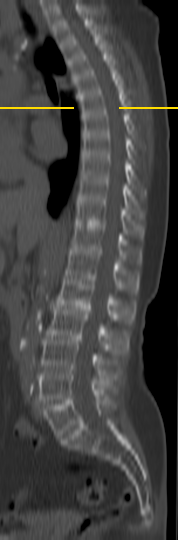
The yellow line on this side view shows where the following axial slice lies.
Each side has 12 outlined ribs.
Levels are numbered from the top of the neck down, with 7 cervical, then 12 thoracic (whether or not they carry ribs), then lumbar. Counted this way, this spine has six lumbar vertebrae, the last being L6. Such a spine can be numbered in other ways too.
The line crosses the T6 vertebral body.
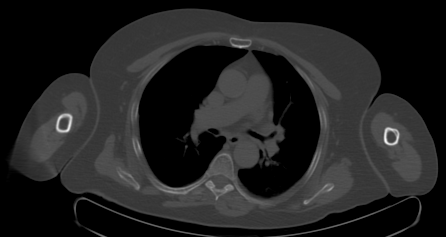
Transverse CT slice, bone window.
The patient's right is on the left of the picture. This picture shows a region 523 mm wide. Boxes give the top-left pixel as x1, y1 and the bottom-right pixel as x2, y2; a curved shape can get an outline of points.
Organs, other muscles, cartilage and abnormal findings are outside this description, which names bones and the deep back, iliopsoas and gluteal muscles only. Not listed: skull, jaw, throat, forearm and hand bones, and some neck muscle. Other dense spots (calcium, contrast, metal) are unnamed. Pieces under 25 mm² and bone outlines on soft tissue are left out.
T6 vertebra: x1=209 y1=153 x2=233 y2=178 and x1=206 y1=184 x2=232 y2=198. The part of T7 is at x1=206 y1=181 x2=214 y2=186 and x1=224 y1=184 x2=232 y2=188. The left 4th rib is at x1=296 y1=66 x2=313 y2=89. Left 5th rib: x1=318 y1=104 x2=325 y2=128. Left 6th rib at x1=307 y1=139 x2=322 y2=178. The left 7th rib is at outline 235,177 238,186 256,200 265,201 278,198 289,192 291,194 276,204 251,204 235,188 233,183. Right 4th rib: x1=144 y1=60 x2=165 y2=80. The right 5th rib is at x1=131 y1=102 x2=137 y2=122. Right 6th rib at x1=131 y1=132 x2=141 y2=156. The right 7th rib is at outline 143,167 155,180 170,188 191,185 207,172 208,177 203,183 186,193 173,193 155,186 142,171. Sternum: x1=229 y1=37 x2=251 y2=47. Left humerus: x1=383 y1=127 x2=399 y2=145. Right humerus: x1=56 y1=113 x2=72 y2=133. The left scapula is at x1=304 y1=183 x2=333 y2=203. The right scapula is at x1=118 y1=168 x2=139 y2=188. Left deep back muscles at x1=220 y1=194 x2=248 y2=210. The right deep back muscles are at x1=187 y1=189 x2=212 y2=203.